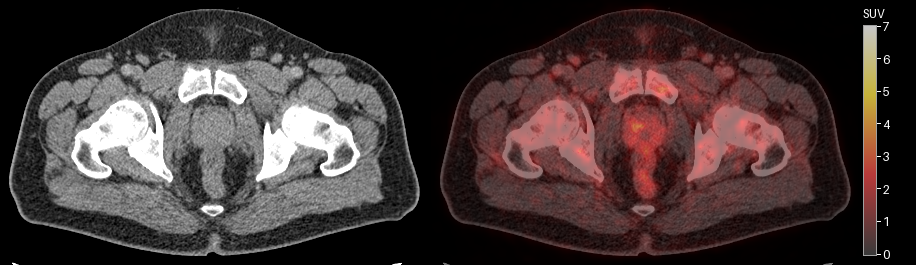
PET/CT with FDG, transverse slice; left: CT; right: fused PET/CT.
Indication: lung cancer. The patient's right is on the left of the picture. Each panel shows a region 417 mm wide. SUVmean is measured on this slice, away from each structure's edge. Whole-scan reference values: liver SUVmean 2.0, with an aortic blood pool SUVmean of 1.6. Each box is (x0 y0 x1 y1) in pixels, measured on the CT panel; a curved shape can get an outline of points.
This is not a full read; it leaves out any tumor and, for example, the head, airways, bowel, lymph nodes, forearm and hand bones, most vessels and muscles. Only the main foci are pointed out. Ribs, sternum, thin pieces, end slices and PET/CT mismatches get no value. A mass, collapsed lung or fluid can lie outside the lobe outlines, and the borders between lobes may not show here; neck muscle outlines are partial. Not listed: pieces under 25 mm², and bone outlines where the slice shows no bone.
Pelvis.
| Structure | Location | Uptake |
|---|---|---|
| left femoral artery | (292 66 301 76) | - |
| right femoral artery | (122 65 131 75) | - |
| right femoral vein | (132 66 142 76) | - |
| left gluteus maximus | (231 168 376 233) | SUVmean 0.5 |
| right gluteus maximus | (52 174 191 233) | SUVmean 0.6 |
| right gluteus medius | (49 137 67 158) | - |
| left iliopsoas | (300 79 338 115) | SUVmean 0.7 |
| right iliopsoas | (92 74 125 102) | SUVmean 0.7 |
| left acetabulum and ischium | (257 123 296 181) | SUVmean 1.6 |
| left pubic bone | (214 68 245 102) | SUVmean 2.2 |
| right acetabulum and ischium | outline 151,103 162,125 162,159 170,171 170,181 143,167 128,150 132,143 146,135 149,128 153,130 155,127 | SUVmean 1.4 |
| right pubic bone | (179 68 211 102) | SUVmean 1.9 |
| coccyx or lowest sacrum | (202 205 222 215) | - |
| left femur | (281 104 359 175) | SUVmean 1.2 |
| right femur | (71 99 148 177) | SUVmean 1.2 |